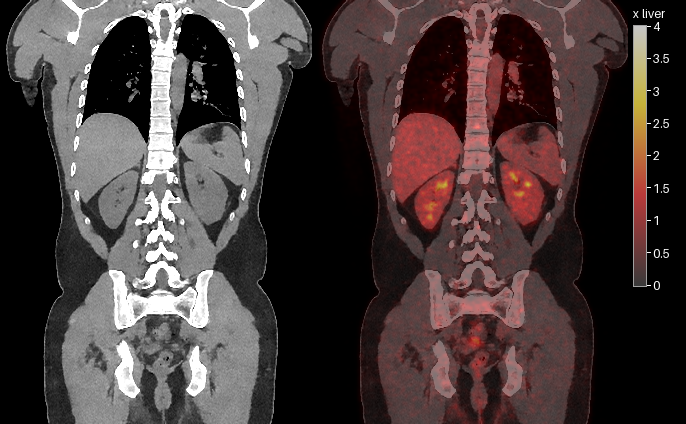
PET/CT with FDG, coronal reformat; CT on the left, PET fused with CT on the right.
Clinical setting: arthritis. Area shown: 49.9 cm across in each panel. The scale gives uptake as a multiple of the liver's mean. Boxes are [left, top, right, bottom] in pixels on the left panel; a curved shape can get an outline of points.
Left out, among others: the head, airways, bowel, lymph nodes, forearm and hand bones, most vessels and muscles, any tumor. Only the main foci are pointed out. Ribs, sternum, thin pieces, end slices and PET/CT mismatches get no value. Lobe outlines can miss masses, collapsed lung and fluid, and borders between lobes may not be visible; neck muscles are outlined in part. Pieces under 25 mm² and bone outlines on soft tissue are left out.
The plane lies in the back part of the trunk.
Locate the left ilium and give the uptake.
At [192, 269, 212, 327]; mean uptake 0.5 times the liver's.
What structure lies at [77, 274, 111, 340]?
Right gluteus medius, mean uptake 0.2 times the liver's.
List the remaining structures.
Aorta: [171, 54, 187, 115]; mean uptake 0.8 times the liver's
Liver: [76, 111, 144, 202]; mean uptake on this slice 1.0 times the whole liver's mean
Right deep back muscles: [130, 256, 142, 273] and [147, 0, 152, 2]
Right kidney: [98, 170, 137, 227]; mean uptake 1.3 times the liver's
Left deep back muscles: [169, 221, 195, 273]; mean uptake 0.2 times the liver's
Right ribs: [133, 10, 145, 18] and [103, 20, 119, 32] and [147, 28, 153, 32] and [150, 39, 154, 48] and [92, 45, 97, 54] and [84, 64, 90, 73] and [80, 80, 86, 89] and [79, 96, 84, 107] and [76, 114, 81, 127] and [74, 136, 78, 150] and [70, 164, 74, 175] and [141, 176, 145, 183] and [74, 190, 78, 199] and [85, 218, 88, 223]
Vertebrae (parts of 17 levels): [141, 0, 146, 3] and [177, 0, 185, 2] and [152, 1, 174, 13] and [169, 8, 181, 19] and [147, 9, 159, 23] and [154, 24, 160, 39] and [166, 24, 174, 40] and [152, 40, 172, 55] and [152, 56, 171, 69] and [152, 70, 169, 84] and [151, 85, 168, 98] and [151, 101, 169, 114] and [149, 116, 172, 132] and [147, 133, 172, 149] and [146, 151, 174, 168] and [144, 170, 173, 183] and [161, 189, 179, 218] and [145, 191, 157, 219] and [169, 209, 174, 219] and [135, 211, 151, 224] and [180, 219, 183, 223] and [151, 220, 169, 240] and [145, 234, 150, 244] and [170, 234, 173, 240] and [133, 240, 137, 245] and [149, 241, 172, 259] and [145, 251, 148, 259] and [174, 253, 177, 258] and [149, 260, 174, 274] and [133, 271, 154, 288] and [168, 271, 188, 287] and [154, 288, 167, 292]; mean uptake 0.7 times the liver's
Right upper lobe: [90, 16, 150, 72]; mean uptake 0.2 times the liver's
Left hip bone: [186, 345, 206, 394]; mean uptake 0.4 times the liver's
Right gluteus maximus: [63, 306, 112, 423]; mean uptake 0.3 times the liver's
Left scapula: outline 221,0 224,0 226,1 227,3 231,5 238,5 239,6 247,6 249,5 253,0 263,0 262,2 260,4 258,4 256,6 256,7 250,9 249,10 249,14 248,15 249,16 249,32 251,33 252,35 256,35 256,38 257,39 257,44 255,45 254,47 252,48 250,48 250,45 249,44 249,40 248,39 248,20 245,14 243,12 243,10 240,8 238,8 236,7 235,5 231,5 230,4 227,4 225,3 223,0; mean uptake 0.3 times the liver's
Right ilium: [108, 269, 131, 328]; mean uptake 0.5 times the liver's
Spleen: [182, 126, 244, 184]; mean uptake 0.8 times the liver's
Stomach: [189, 130, 198, 139]
Left upper lobe: [177, 13, 235, 88]; mean uptake 0.3 times the liver's
Right lower lobe: [82, 56, 151, 139]; mean uptake 0.3 times the liver's
Left gluteus maximus: [206, 311, 257, 423]; mean uptake 0.3 times the liver's
Left lower lobe: [175, 59, 239, 143]; mean uptake 0.3 times the liver's
Left kidney: [183, 160, 228, 223]; mean uptake 1.2 times the liver's
Sacrum: [127, 286, 195, 323]; mean uptake 0.6 times the liver's
Right hip bone: [114, 339, 139, 397]; mean uptake 0.5 times the liver's
Right scapula: outline 62,0 72,0 81,8 96,5 85,9 81,14 78,35 74,43 69,42 67,34 68,31 77,28 79,16 and [98, 0, 104, 4]; mean uptake 0.3 times the liver's
Right adrenal gland: [135, 161, 139, 167]
Left gluteus medius: [209, 274, 235, 339]; mean uptake 0.2 times the liver's
Left ribs: [182, 6, 191, 13] and [214, 21, 224, 29] and [175, 28, 179, 33] and [228, 39, 234, 47] and [173, 40, 176, 48] and [233, 53, 238, 62] and [236, 70, 241, 80] and [237, 86, 243, 98] and [240, 108, 245, 120] and [242, 131, 246, 147] and [246, 160, 248, 173] and [174, 178, 176, 183] and [241, 189, 245, 199] and [230, 213, 234, 220]
Increased uptake in or close to the left kidney lies at [194, 173, 199, 180], [199, 191, 207, 195] and [208, 181, 213, 185]; highest among them: peak uptake 2.9 times the liver's mean. Increased uptake in or close to the right kidney lies at [112, 215, 114, 218], [113, 203, 115, 209] and [121, 181, 130, 189]; brightest of these: peak uptake 2.8 times the liver's mean.